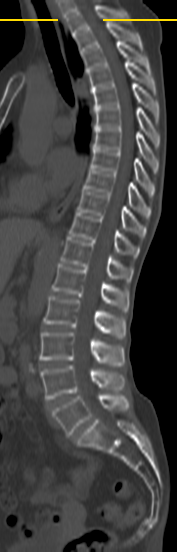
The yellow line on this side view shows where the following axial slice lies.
The line runs through the body of T1.
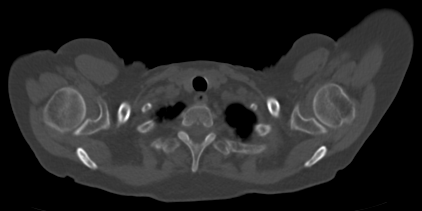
Axial CT, bone window.
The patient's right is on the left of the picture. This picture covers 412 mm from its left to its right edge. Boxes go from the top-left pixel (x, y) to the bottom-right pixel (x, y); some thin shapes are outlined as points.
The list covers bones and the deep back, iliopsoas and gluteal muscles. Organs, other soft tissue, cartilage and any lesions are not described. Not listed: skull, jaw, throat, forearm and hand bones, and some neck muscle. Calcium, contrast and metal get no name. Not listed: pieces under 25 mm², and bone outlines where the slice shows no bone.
Labeled structures:
T1: (182, 106) to (212, 126) and outline (178, 132) (183, 132) (193, 143) (201, 143) (208, 134) (215, 135) (201, 151) (195, 171) (192, 170) (192, 151) (178, 136)
Part of T2: (164, 138) to (178, 153) and (213, 141) to (229, 154)
Left rib 1: (255, 124) to (271, 136) and (250, 103) to (255, 110)
Left rib 2: (227, 143) to (264, 153)
Right rib 1: (138, 120) to (155, 131) and (142, 103) to (151, 111)
Right rib 2: (153, 140) to (163, 148)
Left clavicle: (267, 97) to (279, 118)
Right clavicle: (117, 102) to (130, 125)
Left humerus: (312, 83) to (355, 129)
Right humerus: (43, 87) to (86, 133)
Left scapula: (290, 106) to (330, 134) and (305, 146) to (327, 166)
Right scapula: (70, 104) to (110, 134) and (75, 147) to (96, 168)
Left paraspinal muscles: (202, 149) to (224, 170)
Right paraspinal muscles: (167, 148) to (189, 167)